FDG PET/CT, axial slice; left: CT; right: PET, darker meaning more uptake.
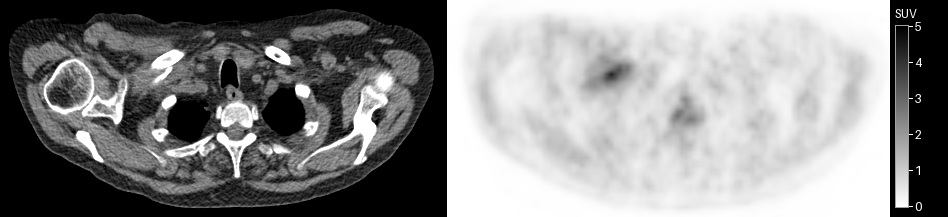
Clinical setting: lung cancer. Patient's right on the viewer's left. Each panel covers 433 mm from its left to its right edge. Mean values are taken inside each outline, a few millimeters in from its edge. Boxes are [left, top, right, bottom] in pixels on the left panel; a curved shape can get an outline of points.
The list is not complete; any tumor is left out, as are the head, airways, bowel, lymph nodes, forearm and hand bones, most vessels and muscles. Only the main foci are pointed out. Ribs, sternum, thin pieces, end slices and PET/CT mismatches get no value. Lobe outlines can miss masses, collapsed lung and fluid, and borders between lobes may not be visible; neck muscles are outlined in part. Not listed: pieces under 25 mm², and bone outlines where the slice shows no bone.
Level of the thoracic inlet.
Left upper lobe [265, 91, 302, 133]: SUVmean about 0.5. Right upper lobe [170, 103, 207, 138]: SUVmean about 0.6. Left thyroid lobe: [230, 50, 253, 68]. The right thyroid lobe is at [213, 45, 229, 61]. Left deep back muscles, [242, 148, 269, 175], SUVmean about 0.6. The right deep back muscles are at [199, 147, 230, 175], SUVmean about 0.6. Left clavicle at [265, 46, 291, 64]. Right clavicle: [150, 50, 183, 70]. Left humerus at [371, 71, 393, 96]. The right humerus is at [43, 59, 94, 114], SUVmean about 0.3. Left scapula, outline 367,85 384,95 386,102 372,112 370,119 376,132 366,148 364,160 355,163 362,140 356,136 337,143 354,130 353,116 361,92 and [302, 153, 315, 164] and [316, 144, 333, 152], SUVmean about 0.8. Right scapula [81, 93, 121, 122] and outline 79,131 86,131 90,134 101,161 97,160 76,139 75,135: SUVmean about 0.6. Vertebrae (parts of two levels), [222, 103, 252, 127] and outline 217,134 230,140 241,140 248,134 255,136 252,142 242,148 238,176 234,175 233,157 228,148 217,139 and [200, 143, 213, 155] and [259, 145, 272, 154], SUVmean about 2.0. Right ribs at [162, 96, 175, 109] and [216, 108, 220, 117] and [153, 130, 167, 141] and [167, 137, 209, 156]. Left ribs: [296, 85, 309, 96] and [253, 109, 257, 119] and [303, 122, 316, 135] and [273, 146, 287, 152].
There is a focus of increased uptake in the lower neck or upper chest, right of the midline, next to the right clavicle (peak SUV 4.3 in this picture), at [154, 64, 181, 83].